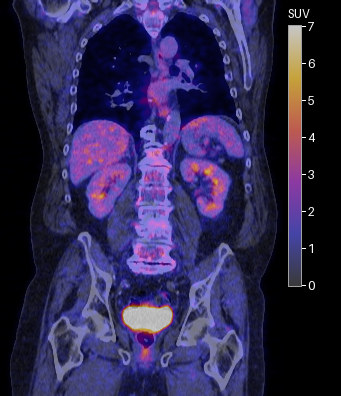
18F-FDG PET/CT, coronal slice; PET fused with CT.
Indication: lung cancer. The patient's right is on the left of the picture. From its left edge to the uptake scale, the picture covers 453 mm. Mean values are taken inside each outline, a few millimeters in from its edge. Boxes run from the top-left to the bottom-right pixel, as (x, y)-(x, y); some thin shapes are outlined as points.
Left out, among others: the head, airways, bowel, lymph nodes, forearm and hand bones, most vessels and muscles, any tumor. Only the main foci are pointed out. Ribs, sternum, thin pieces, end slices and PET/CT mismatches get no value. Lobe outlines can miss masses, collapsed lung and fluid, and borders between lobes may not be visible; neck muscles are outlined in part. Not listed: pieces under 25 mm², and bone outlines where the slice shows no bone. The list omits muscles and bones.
The plane lies in the back part of the trunk.
[{"structure": "right adrenal gland", "location": "(123, 148)-(130, 157)"}, {"structure": "urinary bladder", "location": "(148, 310)-(171, 329) and (123, 310)-(138, 329)", "uptake": "peak over SUV 7, where the scale ends"}, {"structure": "left kidney", "location": "(180, 158)-(230, 217)", "uptake": "SUVmean about 2.9, above the liver"}, {"structure": "right kidney", "location": "(85, 163)-(130, 217)", "uptake": "SUVmean about 2.5, similar to the liver"}, {"structure": "liver", "location": "(69, 120)-(127, 183)", "uptake": "SUVmean about 2.5"}, {"structure": "left lower lobe", "location": "(177, 58)-(237, 127) and (171, 68)-(177, 74)", "uptake": "SUVmean about 0.6, well below the liver"}, {"structure": "right lower lobe", "location": "(73, 66)-(148, 149)", "uptake": "SUVmean about 0.7, well below the liver"}, {"structure": "left upper lobe", "location": "(161, 13)-(220, 59)", "uptake": "SUVmean about 0.6, well below the liver"}, {"structure": "right upper lobe", "location": "(79, 15)-(149, 83)", "uptake": "SUVmean about 0.5, well below the liver"}, {"structure": "spleen", "location": "(182, 116)-(243, 157)", "uptake": "SUVmean about 2.2, similar to the liver"}, {"structure": "left atrium", "location": "(152, 86)-(163, 98)"}, {"structure": "aorta", "location": "(162, 111)-(180, 144) and (160, 38)-(177, 57)", "uptake": "SUVmean about 1.7, below the liver"}, {"structure": "pulmonary artery", "location": "(177, 60)-(192, 76)"}]
Increased uptake in or close to the urinary bladder lies at (121, 304)-(172, 333); peak over SUV 7, where the scale ends. Increased uptake in or close to the left kidney lies at (204, 165)-(211, 174), (207, 203)-(214, 209) and (213, 178)-(217, 185); highest among them: peak SUV 5.7 in this picture. Increased uptake in or close to the right kidney lies at (92, 193)-(95, 196) and (97, 193)-(103, 198); brightest of these: peak SUV 5.4 in this picture.
There is also increased uptake at (143, 349)-(146, 354) (peak SUV 4.7 in this picture), outside the named organs.